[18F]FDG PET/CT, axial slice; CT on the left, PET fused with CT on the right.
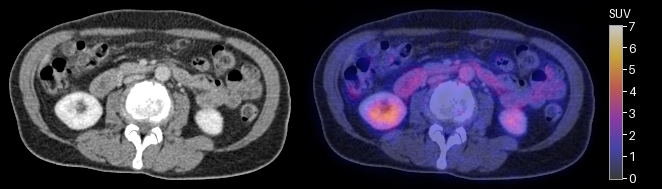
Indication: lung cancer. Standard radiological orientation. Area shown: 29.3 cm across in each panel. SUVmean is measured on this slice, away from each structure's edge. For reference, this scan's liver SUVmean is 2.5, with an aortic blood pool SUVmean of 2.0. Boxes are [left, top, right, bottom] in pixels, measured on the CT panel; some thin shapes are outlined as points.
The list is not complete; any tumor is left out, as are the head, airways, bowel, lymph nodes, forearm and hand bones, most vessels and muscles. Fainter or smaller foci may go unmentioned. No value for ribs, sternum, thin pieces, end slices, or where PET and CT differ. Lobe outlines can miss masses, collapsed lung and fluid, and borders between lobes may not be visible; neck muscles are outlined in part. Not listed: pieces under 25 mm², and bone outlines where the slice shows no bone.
The slice passes through the abdomen.
The left kidney is at [196, 109, 222, 135], SUVmean 2.7, similar to the liver. Right kidney, [56, 91, 102, 128], SUVmean 3.1, above the liver. Liver: [42, 54, 48, 64]. The pancreas is at [120, 63, 133, 70]. Aorta: [154, 65, 170, 81]. The inferior vena cava is at [125, 74, 141, 82]. Left deep back muscles, [146, 140, 198, 170], SUVmean 0.8. Right deep back muscles, [80, 136, 133, 164], SUVmean 0.8. Left psoas [171, 94, 187, 130]: SUVmean 1.2. The right psoas is at [106, 93, 119, 124], SUVmean 1.1. Vertebrae (parts of two levels), [126, 82, 170, 121] and [125, 125, 138, 136] and [153, 126, 162, 141] and [128, 131, 141, 167] and [145, 134, 156, 145], SUVmean 1.3.
On PET there is increased uptake at [75, 110, 90, 119], in or next to the right kidney (peak SUV 4.4 in this picture).